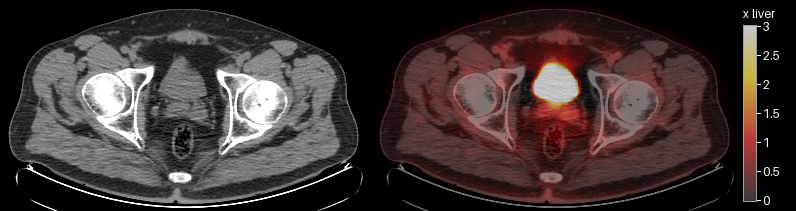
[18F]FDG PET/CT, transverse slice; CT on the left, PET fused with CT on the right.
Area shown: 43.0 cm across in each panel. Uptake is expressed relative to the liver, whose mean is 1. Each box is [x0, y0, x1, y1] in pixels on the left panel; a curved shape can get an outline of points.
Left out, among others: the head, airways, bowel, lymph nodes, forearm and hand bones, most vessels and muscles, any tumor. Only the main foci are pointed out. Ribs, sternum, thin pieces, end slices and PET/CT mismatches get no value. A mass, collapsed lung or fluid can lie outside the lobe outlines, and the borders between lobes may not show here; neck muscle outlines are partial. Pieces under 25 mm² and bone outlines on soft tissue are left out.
The slice passes through the pelvis.
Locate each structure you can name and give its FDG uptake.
On this slice:
Urinary bladder: [160, 59, 205, 100]; peak above 3 times the liver's mean, the top of the scale
Left external iliac or femoral artery: [243, 52, 250, 59]
Right external iliac or femoral artery: [121, 46, 128, 53]
Left external iliac or femoral vein: [235, 56, 243, 66]
Right external iliac or femoral vein: [128, 50, 136, 61]
Left gluteus maximus: [202, 125, 335, 186]; mean uptake 0.2 times the liver's
Right gluteus maximus: [32, 120, 158, 185]; mean uptake 0.2 times the liver's
Left gluteus medius: [298, 77, 329, 130]; mean uptake 0.3 times the liver's
Right gluteus medius: [33, 67, 65, 121]; mean uptake 0.3 times the liver's
Left gluteus minimus: [287, 71, 305, 122]; mean uptake 0.3 times the liver's
Right gluteus minimus: [60, 89, 84, 120]
Left iliopsoas: [244, 50, 281, 75]; mean uptake 0.3 times the liver's
Right iliopsoas: [87, 43, 123, 67]; mean uptake 0.4 times the liver's
Left hip bone around the acetabulum: [217, 70, 271, 154]; mean uptake 0.3 times the liver's
Right hip bone around the acetabulum: outline 148,67 153,68 152,75 139,90 136,102 136,128 141,139 137,146 123,135 107,128 99,121 98,116 115,112 130,97 130,91 118,80 115,74 117,72 128,68; mean uptake 0.3 times the liver's
Coccyx or lowest sacrum: [169, 173, 190, 181]
Left femur: [243, 80, 286, 125]; mean uptake 0.1 times the liver's
Right femur: [82, 73, 125, 117]; mean uptake 0.2 times the liver's